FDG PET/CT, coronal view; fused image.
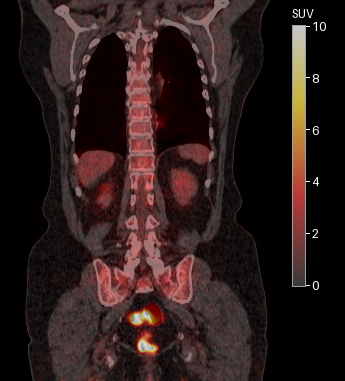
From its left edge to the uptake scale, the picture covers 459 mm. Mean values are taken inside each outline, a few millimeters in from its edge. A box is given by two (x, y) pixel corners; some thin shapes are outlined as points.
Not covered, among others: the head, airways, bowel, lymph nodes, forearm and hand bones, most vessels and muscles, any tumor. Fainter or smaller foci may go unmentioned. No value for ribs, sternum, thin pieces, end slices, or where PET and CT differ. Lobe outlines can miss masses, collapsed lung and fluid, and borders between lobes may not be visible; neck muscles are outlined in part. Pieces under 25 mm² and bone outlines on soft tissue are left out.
The plane lies in the back part of the trunk.
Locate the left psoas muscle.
At (156, 182)-(166, 222).
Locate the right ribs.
At (117, 32)-(124, 38) and (89, 39)-(97, 48) and (125, 43)-(130, 50) and (82, 56)-(89, 63) and (128, 56)-(130, 65) and (79, 69)-(84, 78) and (126, 71)-(129, 80) and (76, 86)-(80, 97) and (126, 86)-(128, 93) and (74, 105)-(78, 115) and (71, 130)-(73, 140) and (73, 154)-(77, 160) and (74, 188)-(80, 194).
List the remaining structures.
Left iliac bone: (172, 253)-(193, 303); mean SUV 2.3
Left ribs: outline (162, 19) (166, 19) (167, 21) (171, 21) (172, 23) (182, 24) (188, 30) (188, 33) (190, 35) (176, 25) (162, 25) (160, 23) and (151, 32)-(157, 37) and (148, 43)-(151, 52) and (192, 45)-(198, 52) and (147, 58)-(149, 67) and (198, 60)-(202, 68) and (147, 73)-(149, 78) and (202, 75)-(206, 83) and (203, 90)-(207, 100) and (206, 107)-(210, 117) and (209, 128)-(212, 138) and (209, 152)-(212, 160) and (205, 178)-(209, 187)
Aorta: (158, 71)-(162, 93)
Left kidney: (170, 167)-(197, 204); mean SUV 2.2, above the liver
Right iliac bone: (93, 259)-(116, 305); mean SUV 2.2
Right scapula: outline (60, 6) (67, 8) (70, 18) (80, 28) (84, 28) (87, 24) (94, 26) (92, 31) (84, 29) (78, 33) (74, 41) (72, 54) (73, 80) (71, 80) (70, 76) (70, 56) (74, 34) (63, 17) (56, 12) (56, 8); mean SUV 0.8
Left paraspinal muscles: (142, 4)-(158, 29); mean SUV 0.6
Right ischium: (107, 355)-(113, 367)
Right kidney: (96, 191)-(110, 205)
Left pelvic bone: (178, 332)-(183, 339)
Upper lobe of the left lung: outline (168, 26) (175, 28) (180, 37) (185, 41) (186, 39) (188, 41) (188, 44) (184, 44) (174, 37) (169, 37) (168, 35) (160, 33)
Sacrum: (112, 267)-(133, 301) and (153, 265)-(176, 297) and (135, 278)-(152, 292); mean SUV 2.1
Right gluteus maximus: (49, 287)-(95, 380); mean SUV 0.4
Liver: (79, 150)-(114, 187); mean SUV 1.8
Vertebrae (parts of 15 levels): (154, 21)-(157, 25) and (135, 24)-(145, 33) and (126, 32)-(139, 44) and (142, 34)-(151, 40) and (131, 43)-(135, 53) and (143, 45)-(146, 59) and (129, 62)-(147, 76) and (128, 77)-(148, 89) and (128, 92)-(149, 104) and (128, 105)-(151, 117) and (128, 120)-(152, 134) and (128, 135)-(153, 151) and (128, 154)-(153, 170) and (130, 173)-(153, 189) and (147, 193)-(153, 204) and (131, 195)-(135, 204) and (126, 216)-(136, 228) and (147, 216)-(157, 226) and outline (151, 231) (153, 231) (156, 240) (165, 243) (161, 243) (160, 245) (154, 243) (152, 246) (152, 254) (150, 256) (145, 249) (144, 240) (147, 239) and (126, 233)-(139, 256) and (117, 242)-(121, 247) and (147, 248)-(159, 266) and (125, 250)-(138, 267); mean SUV 2.2
Lower lobe of the right lung: (74, 58)-(125, 155); mean SUV 0.3, well below the liver
Right paraspinal muscles: (120, 8)-(136, 31); mean SUV 0.7
Left scapula: outline (214, 0) (227, 0) (227, 3) (226, 7) (219, 8) (216, 11) (212, 20) (208, 24) (208, 31) (212, 39) (213, 63) (215, 66) (215, 80) (212, 80) (214, 68) (211, 63) (212, 47) (209, 36) (202, 25) (200, 25) (199, 23) (188, 22) (187, 19) (191, 19) (192, 21) (199, 21) (200, 19) (205, 17) (207, 13) (214, 7); mean SUV 0.8
Upper lobe of the right lung: (84, 34)-(125, 80); mean SUV 0.3, well below the liver
Left gluteus medius: (192, 259)-(211, 309); mean SUV 0.6
Lower lobe of the left lung: (153, 34)-(209, 151); mean SUV 0.4, well below the liver
Right gluteus medius: (81, 263)-(96, 303); mean SUV 0.8
Spleen: (177, 143)-(207, 164); mean SUV 1.6, similar to the liver
Left gluteus maximus: (199, 282)-(248, 380); mean SUV 0.4
Left ischium: (184, 351)-(190, 361)
Right psoas muscle: (120, 176)-(127, 217)
Further areas of uptake in the abdomen or pelvis: (129, 310)-(160, 326) and (137, 334)-(157, 352); brightest of these: peak above the display maximum of SUV 10.